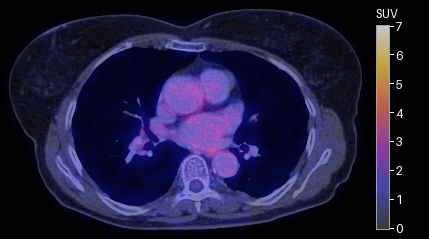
FDG PET/CT, transverse slice; fused image.
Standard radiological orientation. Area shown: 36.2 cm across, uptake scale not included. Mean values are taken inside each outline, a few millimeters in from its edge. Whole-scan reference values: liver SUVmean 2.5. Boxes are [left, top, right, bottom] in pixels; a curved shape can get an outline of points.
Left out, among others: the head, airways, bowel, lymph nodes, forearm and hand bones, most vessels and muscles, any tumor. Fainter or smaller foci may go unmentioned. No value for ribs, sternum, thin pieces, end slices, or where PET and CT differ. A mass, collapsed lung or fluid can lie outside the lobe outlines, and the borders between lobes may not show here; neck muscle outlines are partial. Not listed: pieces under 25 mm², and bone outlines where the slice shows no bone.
Chest.
[{"structure": "left lower lobe", "location": "[225, 132, 306, 195]", "uptake": "SUVmean 0.6, well below the liver"}, {"structure": "right lower lobe", "location": "[73, 112, 178, 205]", "uptake": "SUVmean 0.6, well below the liver"}, {"structure": "right middle lobe", "location": "[76, 63, 158, 134]", "uptake": "SUVmean 0.6, well below the liver"}, {"structure": "left upper lobe", "location": "[201, 52, 307, 143]", "uptake": "SUVmean 0.6, well below the liver"}, {"structure": "right upper lobe", "location": "[104, 47, 195, 92]", "uptake": "SUVmean 0.4, well below the liver"}, {"structure": "left atrium", "location": "[177, 115, 229, 146]", "uptake": "SUVmean 2.2, similar to the liver"}, {"structure": "aorta", "location": "[164, 78, 203, 114] and [211, 152, 238, 177]", "uptake": "SUVmean 2.1, below the liver"}, {"structure": "main pulmonary artery", "location": "[201, 70, 230, 102]", "uptake": "SUVmean 1.9, below the liver"}, {"structure": "left deep back muscles", "location": "[204, 200, 235, 214]", "uptake": "SUVmean 0.8"}, {"structure": "right deep back muscles", "location": "[162, 200, 193, 215]", "uptake": "SUVmean 0.8"}, {"structure": "left scapula", "location": "[293, 149, 330, 195]"}, {"structure": "right scapula", "location": "[57, 157, 82, 189]"}, {"structure": "sternum", "location": "[169, 40, 205, 51]"}, {"structure": "vertebrae (parts of two levels)", "location": "outline 193,155 203,158 209,176 207,186 223,195 223,202 207,195 198,200 185,197 173,205 171,203 176,193 185,188 182,164 and [196, 203, 200, 209]", "uptake": "SUVmean 1.6"}, {"structure": "right ribs", "location": "[94, 43, 130, 68] and [65, 101, 75, 128] and [70, 146, 81, 174] and outline 100,196 106,196 124,206 148,208 138,214 124,214 104,202"}, {"structure": "left ribs", "location": "[271, 59, 300, 85] and [305, 99, 315, 115] and [307, 130, 313, 155] and outline 294,176 292,185 277,200 266,205 250,203 280,189"}]